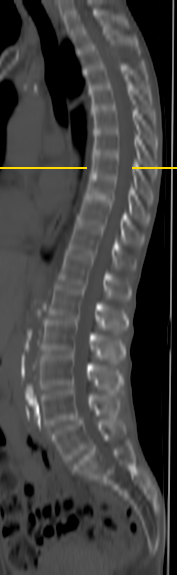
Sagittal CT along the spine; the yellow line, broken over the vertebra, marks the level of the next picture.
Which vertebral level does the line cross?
The slice is at T8.
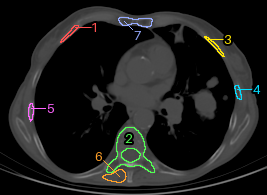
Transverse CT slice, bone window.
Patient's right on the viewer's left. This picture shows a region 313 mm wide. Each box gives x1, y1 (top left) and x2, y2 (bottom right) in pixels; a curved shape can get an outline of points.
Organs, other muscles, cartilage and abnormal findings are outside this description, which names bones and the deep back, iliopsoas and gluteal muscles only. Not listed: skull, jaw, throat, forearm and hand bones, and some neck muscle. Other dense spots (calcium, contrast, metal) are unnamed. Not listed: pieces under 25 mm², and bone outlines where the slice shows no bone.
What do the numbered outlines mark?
1: right 4th rib
2: T8 vertebra
3: left 4th rib
4: left 5th rib
5: right 6th rib
6: right deep back muscles
7: sternum
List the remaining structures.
Part of T7: x1=127 y1=170 x2=132 y2=182
Left 6th rib: x1=229 y1=114 x2=235 y2=130
Left 7th rib: x1=207 y1=145 x2=223 y2=164
Left 8th rib: x1=155 y1=160 x2=187 y2=175
Right 5th rib: x1=32 y1=70 x2=40 y2=86
Right 7th rib: x1=34 y1=134 x2=45 y2=158
Right 8th rib: x1=75 y1=165 x2=101 y2=177
Left scapula: x1=231 y1=115 x2=249 y2=144
Right scapula: x1=16 y1=118 x2=30 y2=141
Left deep back muscles: x1=133 y1=170 x2=167 y2=183